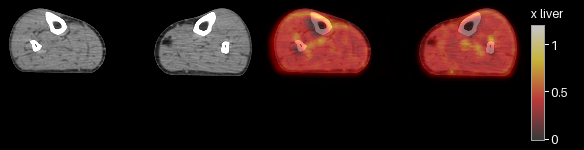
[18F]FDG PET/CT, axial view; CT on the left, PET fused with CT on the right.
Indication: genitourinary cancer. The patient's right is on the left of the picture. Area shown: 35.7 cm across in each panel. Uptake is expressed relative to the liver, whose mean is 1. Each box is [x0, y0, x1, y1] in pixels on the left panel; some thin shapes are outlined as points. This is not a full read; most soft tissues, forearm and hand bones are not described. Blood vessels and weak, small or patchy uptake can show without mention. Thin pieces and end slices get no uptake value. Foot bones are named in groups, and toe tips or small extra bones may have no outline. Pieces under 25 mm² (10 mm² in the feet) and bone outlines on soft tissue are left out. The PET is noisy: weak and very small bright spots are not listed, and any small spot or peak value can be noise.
Lower legs.
| Structure | Location | Uptake |
|---|---|---|
| left fibula | [221, 41, 228, 53] | - |
| right fibula | [31, 40, 41, 51] | - |
| left tibia | [194, 12, 215, 35] | mean uptake 0.2 times the liver's |
| right tibia | [45, 12, 66, 34] | mean uptake 0.3 times the liver's |